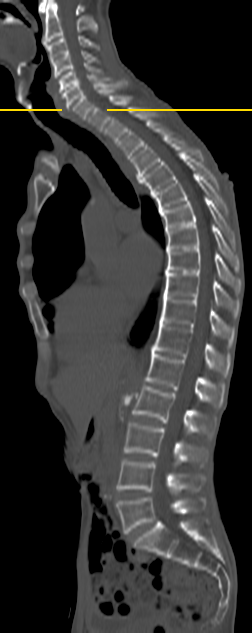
The yellow line on this side view shows where the following axial slice lies.
The line crosses the C7 vertebral body.
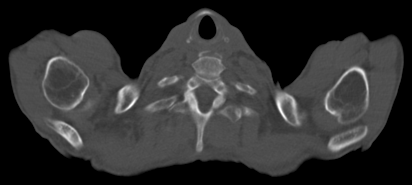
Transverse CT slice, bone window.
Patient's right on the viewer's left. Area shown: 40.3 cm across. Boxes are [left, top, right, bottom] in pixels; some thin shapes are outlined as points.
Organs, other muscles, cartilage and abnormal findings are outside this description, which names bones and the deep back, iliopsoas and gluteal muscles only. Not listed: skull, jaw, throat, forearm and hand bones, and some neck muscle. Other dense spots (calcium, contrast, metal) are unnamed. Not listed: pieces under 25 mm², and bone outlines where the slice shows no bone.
| Structure | Location |
|---|---|
| C7 | [192, 53, 224, 76] |
| part of T1 | outline 196,74 202,79 221,80 234,93 227,93 224,101 217,107 215,105 218,100 215,99 219,94 211,85 198,85 192,89 194,95 184,93 182,86 |
| part of T2 | outline 184,94 192,94 197,100 198,110 204,114 212,108 213,100 217,100 203,126 201,150 196,150 198,126 192,114 168,110 181,102 and [219, 105, 240, 121] |
| left rib 1 | [236, 83, 255, 93] |
| left rib 2 | [236, 107, 252, 115] |
| right rib 1 | [158, 76, 177, 87] |
| right rib 2 | [145, 97, 175, 110] |
| left clavicle | [275, 91, 307, 126] |
| right clavicle | [111, 84, 139, 114] |
| left humerus | [324, 64, 368, 126] |
| right humerus | [42, 55, 89, 110] |
| left scapula | [328, 124, 367, 152] |
| right scapula | [47, 118, 81, 149] and [78, 94, 113, 111] |
| left paraspinal muscles | [207, 117, 234, 145] |
| right paraspinal muscles | [167, 114, 194, 147] |